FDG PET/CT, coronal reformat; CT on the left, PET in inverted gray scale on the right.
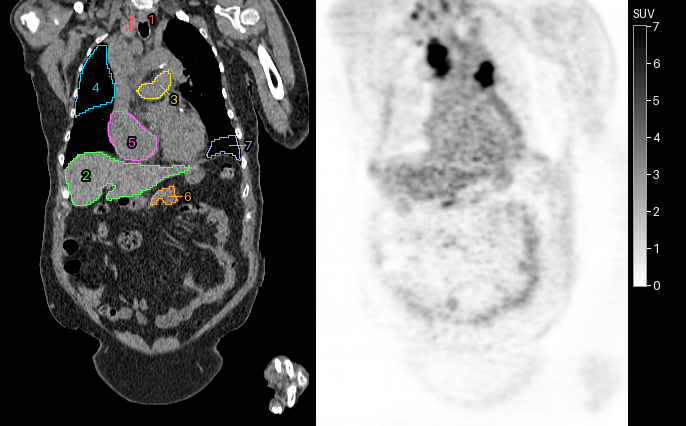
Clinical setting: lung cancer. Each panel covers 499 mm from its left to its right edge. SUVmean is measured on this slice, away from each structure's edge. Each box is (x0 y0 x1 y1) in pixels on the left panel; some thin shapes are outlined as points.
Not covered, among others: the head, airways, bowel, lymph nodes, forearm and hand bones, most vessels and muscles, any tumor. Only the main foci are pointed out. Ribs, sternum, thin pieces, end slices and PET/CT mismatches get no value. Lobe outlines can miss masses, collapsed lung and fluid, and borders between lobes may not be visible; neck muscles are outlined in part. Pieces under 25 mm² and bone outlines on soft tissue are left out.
The plane lies in the middle of the trunk.
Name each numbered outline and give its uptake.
1: right thyroid lobe
2: liver, SUVmean 2.5
3: pulmonary artery, SUVmean 2.8 away from the focus
4: right upper lobe, SUVmean 0.8
5: right atrium, SUVmean 2.4
6: pancreas, SUVmean 1.4
7: left lower lobe, SUVmean 0.2
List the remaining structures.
Right lower lobe: (87 141 114 149)
Right middle lobe: (63 103 111 164); SUVmean 0.7
Left upper lobe: (164 19 234 142); SUVmean 0.6
Stomach: (185 165 203 183) and (124 195 147 209); SUVmean 2.4; within 1 cm of its outline or inside it: peak SUV 5.2 in this picture
Myocardium: outline 180,111 193,111 198,114 203,122 205,129 204,145 194,159 171,159 164,153 161,145 161,137 163,137 173,150 181,154 187,154 196,144 196,128 189,117 179,115; SUVmean 2.9
Left atrium: (160 107 175 132); SUVmean 2.0
Left ventricle: (162 114 196 153) and (159 124 161 130); SUVmean 2.5
Right ventricle: (149 152 156 159)
Aorta: (141 49 168 72) and (136 105 149 119); SUVmean 2.8
Right clavicle: (74 2 82 12)
Left humerus: (258 45 282 98) and (240 8 258 25); SUVmean 0.9
Right humerus: (21 11 38 31); SUVmean 1.2
Left scapula: (214 6 244 31); SUVmean 1.2
Vertebra: (131 0 152 8); SUVmean 2.6
Right ribs: (96 36 106 42) and (87 49 90 55) and (79 66 81 70) and (74 90 76 97) and (71 109 74 117) and (65 131 69 140) and (59 154 62 164) and (62 188 67 196)
Left ribs: (177 11 187 22) and (200 30 206 38) and (212 47 215 55) and (218 64 222 72) and (222 90 225 98) and (228 111 231 117) and (235 129 240 138) and (242 158 245 168) and (243 186 248 196)
An area of increased uptake lies in the chest, right of the midline, covering (110 38 135 80); peak above SUV 7, the top of the scale. A focus of increased uptake lies at the edge of the pulmonary artery, at (157 60 179 89); peak above SUV 7, the top of the scale. Focal uptake in the lower neck or upper chest, right of the midline, at (94 11 101 20): peak SUV 6.1 in this picture. There is a focus of increased uptake in the lower neck, right of the midline, next to the spine (peak SUV 5.4 in this picture), at (124 0 132 12). Focal uptake in the lower neck, right of the midline, at (101 4 106 10): peak SUV 4.3 in this picture. Focal uptake in the chest, near the midline, next to the pulmonary artery, at (146 75 150 80): peak SUV 4.0 in this picture.